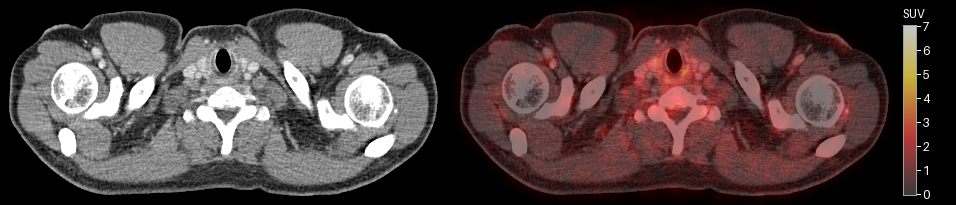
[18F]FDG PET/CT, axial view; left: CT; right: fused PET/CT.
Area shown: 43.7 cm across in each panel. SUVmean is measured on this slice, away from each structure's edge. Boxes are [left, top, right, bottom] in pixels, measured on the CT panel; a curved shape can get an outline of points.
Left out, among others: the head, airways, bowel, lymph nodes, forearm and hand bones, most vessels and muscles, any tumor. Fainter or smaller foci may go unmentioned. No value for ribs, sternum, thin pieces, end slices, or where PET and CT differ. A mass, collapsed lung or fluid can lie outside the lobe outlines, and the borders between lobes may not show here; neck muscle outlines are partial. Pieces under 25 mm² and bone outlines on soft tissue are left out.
Lower neck.
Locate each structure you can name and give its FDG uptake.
Left lobe of the thyroid: [239, 58, 247, 71]. Right lobe of the thyroid: [197, 57, 207, 75]. Left paraspinal muscles (part), [235, 123, 261, 157], mean SUV 1.0. The right paraspinal muscles (part) are at [184, 123, 217, 154], mean SUV 1.1. Left clavicle, [284, 61, 310, 108], mean SUV 0.8. Right clavicle [127, 75, 153, 110]: mean SUV 0.9. The left humerus is at [344, 75, 393, 128], mean SUV 0.4. The right humerus is at [51, 63, 97, 116], mean SUV 0.5. The left scapula is at [318, 100, 357, 129] and [365, 134, 394, 156], mean SUV 1.1. Right scapula, [79, 78, 121, 118] and [58, 128, 75, 155], mean SUV 1.0. Vertebrae (parts of two levels), outline 222,88 255,96 255,99 244,100 243,107 254,106 255,113 238,121 232,132 231,150 227,153 222,153 224,140 221,132 212,120 199,117 198,109 201,106 211,109 226,125 244,108 240,105 210,105 203,98 193,100 200,95 212,95 and [256, 108, 269, 119] and [184, 111, 192, 119], mean SUV 2.2.